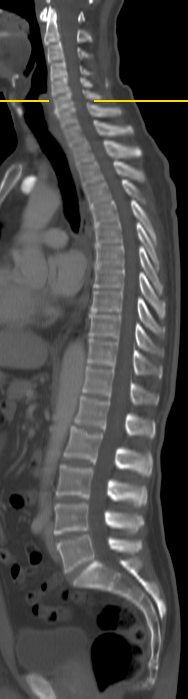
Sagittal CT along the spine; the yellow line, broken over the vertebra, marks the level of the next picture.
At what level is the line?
Level: C6.
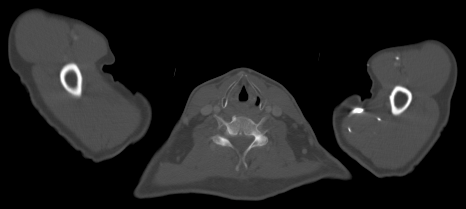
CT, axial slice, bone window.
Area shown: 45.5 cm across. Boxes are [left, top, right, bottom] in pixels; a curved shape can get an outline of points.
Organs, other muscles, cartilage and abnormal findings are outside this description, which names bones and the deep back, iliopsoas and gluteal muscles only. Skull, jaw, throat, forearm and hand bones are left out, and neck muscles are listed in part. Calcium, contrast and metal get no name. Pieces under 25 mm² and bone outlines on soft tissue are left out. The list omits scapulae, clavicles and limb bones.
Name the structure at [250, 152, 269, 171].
Left deep back muscles (part).
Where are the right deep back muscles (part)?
At [208, 155, 232, 172].
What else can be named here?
Part of C7: [211, 135, 230, 146]
C6 vertebra: outline 216,116 225,122 230,122 233,116 241,116 256,124 264,118 258,131 267,130 264,133 267,141 249,148 243,159 246,166 241,156 254,136 228,134 224,124 217,127